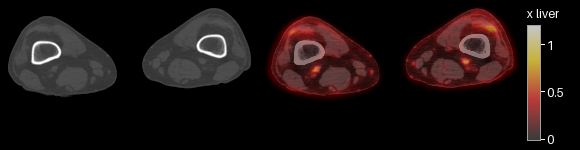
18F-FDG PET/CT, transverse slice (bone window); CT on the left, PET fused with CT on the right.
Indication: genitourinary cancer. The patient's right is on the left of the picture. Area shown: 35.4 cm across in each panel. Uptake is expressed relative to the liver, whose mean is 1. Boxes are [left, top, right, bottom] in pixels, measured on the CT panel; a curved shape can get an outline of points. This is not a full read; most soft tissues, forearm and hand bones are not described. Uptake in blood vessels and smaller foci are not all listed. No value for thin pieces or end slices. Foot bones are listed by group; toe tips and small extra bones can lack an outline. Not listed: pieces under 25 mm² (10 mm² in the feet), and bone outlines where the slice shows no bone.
Thighs.
Anatomy and uptake:
- Left femur: [196, 34, 226, 57]; mean uptake 0.1 times the liver's
- Right femur: [31, 40, 61, 64]; mean uptake 0.1 times the liver's